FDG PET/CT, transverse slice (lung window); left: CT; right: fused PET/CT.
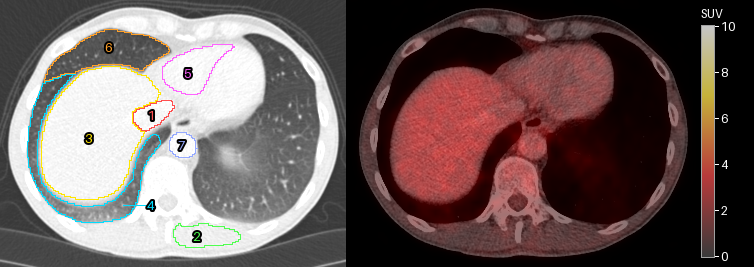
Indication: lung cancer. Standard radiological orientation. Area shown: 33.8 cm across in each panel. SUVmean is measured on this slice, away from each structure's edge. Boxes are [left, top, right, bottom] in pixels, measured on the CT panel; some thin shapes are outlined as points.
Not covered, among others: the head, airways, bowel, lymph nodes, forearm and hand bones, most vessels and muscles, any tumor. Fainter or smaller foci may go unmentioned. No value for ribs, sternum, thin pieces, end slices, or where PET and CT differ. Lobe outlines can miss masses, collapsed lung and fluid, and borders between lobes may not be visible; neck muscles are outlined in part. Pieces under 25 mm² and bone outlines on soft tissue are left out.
Level of the lung bases and upper abdomen.
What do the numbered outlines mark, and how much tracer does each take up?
1: inferior vena cava, SUVmean 2.6, similar to the liver
2: left deep back muscles, SUVmean 1.0
3: liver, SUVmean 3.0
4: right lower lobe, SUVmean 0.9, well below the liver
5: right ventricle, SUVmean 1.7, below the liver
6: right middle lobe, SUVmean 0.3, well below the liver
7: aorta, SUVmean 2.5, below the liver
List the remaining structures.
Left lower lobe: [192, 86, 318, 222]; SUVmean 0.6, well below the liver
Left upper lobe: [244, 34, 314, 96]; SUVmean 0.3, well below the liver
Myocardium: [201, 46, 265, 117]; SUVmean 1.6, below the liver
Left ventricle: [222, 54, 257, 100]; SUVmean 1.8, below the liver
Right deep back muscles: [102, 223, 163, 245]; SUVmean 0.9
Vertebrae (parts of two levels): [142, 157, 198, 228] and [165, 222, 171, 242]; SUVmean 2.3
Right ribs: [53, 38, 75, 56] and [27, 86, 38, 107] and [21, 128, 27, 150] and [25, 172, 38, 197] and [125, 197, 146, 222] and [58, 215, 83, 231]
Left ribs: [302, 57, 317, 79] and [318, 103, 328, 125] and [316, 141, 323, 162] and [298, 181, 314, 207] and [190, 200, 221, 222] and [249, 220, 277, 233]